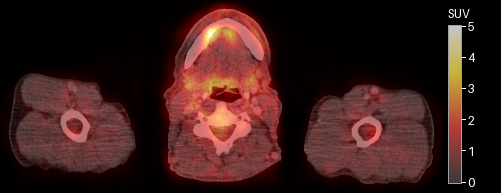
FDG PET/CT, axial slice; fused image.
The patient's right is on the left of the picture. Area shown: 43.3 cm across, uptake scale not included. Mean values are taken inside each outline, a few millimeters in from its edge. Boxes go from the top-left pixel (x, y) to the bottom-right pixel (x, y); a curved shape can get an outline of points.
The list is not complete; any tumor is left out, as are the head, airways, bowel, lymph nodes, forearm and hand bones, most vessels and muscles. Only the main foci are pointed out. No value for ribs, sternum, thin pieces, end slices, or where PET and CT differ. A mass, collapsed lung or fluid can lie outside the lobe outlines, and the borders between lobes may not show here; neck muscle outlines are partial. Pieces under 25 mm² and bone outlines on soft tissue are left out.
Level of the middle cervical spine.
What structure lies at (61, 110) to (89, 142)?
Right humerus, mean SUV 1.1.
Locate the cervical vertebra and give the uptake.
At (193, 105) to (249, 153); mean SUV 2.5.
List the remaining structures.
Left humerus: (351, 117) to (380, 148); mean SUV 1.2
There is a focus of increased uptake at the level of the middle of the neck, over 4 cm in front of the spine (peak above the display maximum of SUV 5), at (207, 29) to (215, 40).